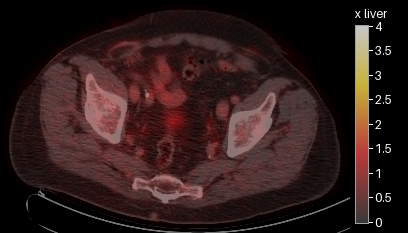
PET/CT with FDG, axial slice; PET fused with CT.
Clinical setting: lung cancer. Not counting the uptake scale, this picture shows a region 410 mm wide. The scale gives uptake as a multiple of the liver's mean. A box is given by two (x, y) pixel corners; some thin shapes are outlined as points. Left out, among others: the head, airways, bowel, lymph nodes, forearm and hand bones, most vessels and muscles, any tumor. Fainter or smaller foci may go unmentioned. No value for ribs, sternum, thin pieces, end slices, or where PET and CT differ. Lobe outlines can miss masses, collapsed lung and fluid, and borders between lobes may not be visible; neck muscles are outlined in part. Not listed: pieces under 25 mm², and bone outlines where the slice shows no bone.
Pelvic level.
[{"structure": "left external iliac artery", "location": "(231, 96)-(238, 103)"}, {"structure": "right external iliac artery", "location": "(146, 92)-(151, 103)"}, {"structure": "left external iliac vein", "location": "(216, 101)-(227, 118)"}, {"structure": "right external iliac vein", "location": "(130, 87)-(138, 101)"}, {"structure": "left gluteus maximus", "location": "(204, 166)-(297, 204)", "uptake": "about 0.3 x liver"}, {"structure": "right gluteus maximus", "location": "outline (49, 138) (64, 148) (83, 153) (118, 172) (128, 181) (130, 192) (120, 193) (58, 165) (47, 151)", "uptake": "about 0.4 x liver"}, {"structure": "left gluteus medius", "location": "(243, 102)-(313, 168)", "uptake": "about 0.3 x liver"}, {"structure": "right gluteus medius", "location": "outline (48, 83) (58, 87) (65, 115) (82, 139) (98, 148) (98, 154) (83, 146) (61, 144) (48, 134) (41, 116) (41, 92)", "uptake": "about 0.4 x liver"}, {"structure": "left gluteus minimus", "location": "outline (283, 97) (290, 98) (291, 103) (281, 133) (260, 150) (253, 151) (274, 125)", "uptake": "about 0.2 x liver"}, {"structure": "right gluteus minimus", "location": "outline (67, 79) (73, 81) (77, 104) (94, 134) (78, 124) (65, 104) (64, 83)", "uptake": "about 0.4 x liver"}, {"structure": "left iliopsoas muscle", "location": "(237, 80)-(281, 110)", "uptake": "about 0.3 x liver"}, {"structure": "right iliopsoas muscle", "location": "(79, 61)-(125, 97)", "uptake": "about 0.5 x liver"}, {"structure": "left iliac bone", "location": "(227, 93)-(275, 156)", "uptake": "about 0.5 x liver"}, {"structure": "right iliac bone and acetabulum", "location": "(85, 74)-(125, 143)", "uptake": "about 0.7 x liver"}, {"structure": "sacrum", "location": "(133, 175)-(201, 202)", "uptake": "about 0.5 x liver"}]